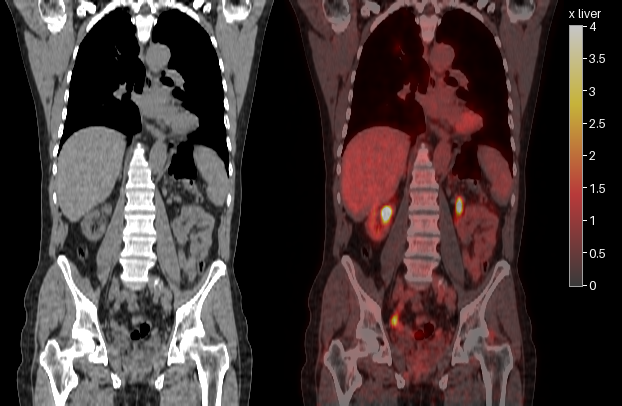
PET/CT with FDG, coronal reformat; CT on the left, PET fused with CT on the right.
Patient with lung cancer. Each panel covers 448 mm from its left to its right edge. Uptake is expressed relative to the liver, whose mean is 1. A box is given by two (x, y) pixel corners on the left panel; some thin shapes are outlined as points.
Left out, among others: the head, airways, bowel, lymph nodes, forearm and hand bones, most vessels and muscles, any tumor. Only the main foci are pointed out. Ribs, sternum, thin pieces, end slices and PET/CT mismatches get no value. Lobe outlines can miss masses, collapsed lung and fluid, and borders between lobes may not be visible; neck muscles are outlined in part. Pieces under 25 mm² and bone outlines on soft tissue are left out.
The plane lies in the middle of the trunk.
| Structure | Location | Uptake |
|---|---|---|
| left adrenal | (164, 175)-(167, 183) | - |
| right adrenal | (118, 169)-(121, 180) | - |
| right kidney | (81, 212)-(105, 239) and (104, 206)-(110, 214) | about 1.3 x liver |
| liver | (57, 128)-(126, 221) | here 1.1 times the whole liver's mean |
| lower lobe of the left lung | (179, 87)-(228, 168) | about 0.2 x liver |
| lower lobe of the right lung | (60, 75)-(140, 146) and (133, 62)-(144, 93) | about 0.3 x liver |
| upper lobe of the left lung | (152, 9)-(221, 96) | about 0.2 x liver |
| upper lobe of the right lung | (72, 9)-(139, 77) | about 0.2 x liver |
| spleen | (194, 147)-(227, 205) | about 0.7 x liver |
| heart muscle | (169, 109)-(198, 136) | - |
| left atrium | (139, 94)-(175, 121) | about 0.8 x liver |
| left ventricle | (171, 112)-(187, 127) | - |
| aorta | (147, 47)-(170, 71) and (149, 141)-(166, 174) | about 0.7 x liver |
| left iliac artery | outline (156, 278) (158, 281) (161, 281) (163, 287) (166, 287) (166, 289) (169, 290) (169, 293) (171, 294) (171, 299) (166, 299) (163, 290) (160, 289) (160, 287) (157, 286) (157, 284) (155, 283) | - |
| left iliac vein | outline (149, 275) (153, 275) (155, 278) (154, 283) (159, 287) (161, 296) (165, 297) (170, 303) (171, 308) (169, 311) (163, 308) (160, 297) (156, 296) (154, 290) (148, 286) (147, 281) (149, 280) | - |
| right iliac vein | (109, 278)-(117, 296) | - |
| pulmonary artery | (167, 72)-(183, 86) | - |
| left gluteus medius | (213, 275)-(233, 339) | about 0.3 x liver |
| right gluteus medius | (37, 265)-(63, 346) | about 0.3 x liver |
| left gluteus minimus | (201, 290)-(217, 339) | about 0.4 x liver |
| right gluteus minimus | (54, 287)-(75, 339) | about 0.4 x liver |
| left iliopsoas muscle | outline (156, 194) (160, 197) (176, 256) (180, 293) (183, 294) (184, 290) (191, 290) (192, 287) (195, 287) (204, 272) (207, 272) (204, 286) (198, 290) (193, 299) (185, 302) (184, 305) (175, 305) (173, 290) (160, 268) (158, 231) (155, 227) (155, 219) (158, 214) (158, 209) (155, 205) | about 0.2 x liver |
| right psoas muscle | (96, 191)-(124, 280) | about 0.3 x liver |
| right iliopsoas muscle | (71, 265)-(97, 302) | about 0.3 x liver |
| left iliac bone and acetabulum | outline (213, 262) (223, 262) (225, 268) (224, 274) (221, 274) (209, 287) (208, 293) (201, 303) (199, 318) (204, 331) (203, 336) (191, 336) (190, 339) (186, 339) (185, 343) (182, 344) (183, 361) (172, 361) (171, 364) (168, 364) (169, 347) (176, 327) (177, 309) (185, 306) (186, 303) (189, 303) (190, 300) (197, 296) (209, 277) | about 0.3 x liver |
| left ischiopubic ramus and ischium | (155, 375)-(163, 389) | - |
| right iliac bone and acetabulum | outline (59, 256) (64, 256) (68, 262) (73, 283) (77, 289) (96, 309) (96, 324) (105, 347) (106, 364) (103, 361) (90, 361) (89, 356) (93, 352) (92, 344) (84, 336) (83, 339) (73, 336) (73, 325) (76, 321) (75, 300) (62, 269) (59, 268) | about 0.4 x liver |
| right ischiopubic ramus and ischium | (111, 375)-(120, 386) | - |
| left clavicle | (194, 0)-(202, 8) | - |
| right clavicle | (81, 0)-(94, 11) | - |
| left femur | (180, 334)-(228, 405) | about 0.2 x liver |
| right femur | (40, 334)-(94, 405) | about 0.2 x liver |
| left humerus | (223, 0)-(250, 21) | about 0.1 x liver |
| right humerus | (39, 0)-(64, 24) | about 0.1 x liver |
| left scapula | (205, 3)-(212, 11) and (226, 19)-(230, 21) | - |
| right scapula | (48, 16)-(66, 33) and (74, 6)-(85, 15) | about 0.3 x liver |
| vertebrae (parts of 10 levels) | (139, 0)-(151, 2) and (122, 0)-(139, 11) and (150, 0)-(168, 11) and (136, 16)-(141, 18) and (147, 16)-(151, 18) and (136, 19)-(151, 36) and (139, 37)-(147, 40) and (130, 150)-(146, 165) and (126, 169)-(153, 186) and (125, 191)-(154, 208) and (123, 215)-(154, 233) and (122, 237)-(154, 258) and (120, 259)-(152, 280) | about 0.7 x liver |
| right ribs | (103, 0)-(120, 11) and (86, 12)-(100, 30) and (131, 16)-(134, 24) and (73, 47)-(77, 58) and (67, 72)-(70, 83) and (65, 91)-(67, 102) and (62, 109)-(66, 121) and (58, 125)-(62, 136) and (54, 144)-(57, 155) and (53, 162)-(55, 174) and (54, 194)-(55, 202) | - |
| left ribs | outline (171, 0) (173, 0) (174, 3) (180, 3) (181, 6) (185, 6) (186, 9) (192, 9) (193, 12) (196, 12) (198, 21) (196, 21) (195, 18) (191, 18) (190, 15) (186, 15) (185, 11) (180, 11) (179, 8) (171, 8) (169, 5) and (154, 19)-(156, 24) and (211, 37)-(216, 46) and (219, 59)-(223, 71) and (223, 81)-(225, 90) and (224, 100)-(228, 108) and (224, 116)-(228, 127) and (226, 137)-(231, 149) and (229, 162)-(231, 174) and (227, 197)-(230, 205) | - |
Increased uptake in or close to the right kidney lies at (97, 206)-(107, 224); peak above the display maximum of 4 x liver.
There is also increased uptake at (107, 315)-(113, 324) (up to 3.5 x liver), outside the named organs. Uptake is also increased at (172, 197)-(178, 214) (peak above the display maximum of 4 x liver).